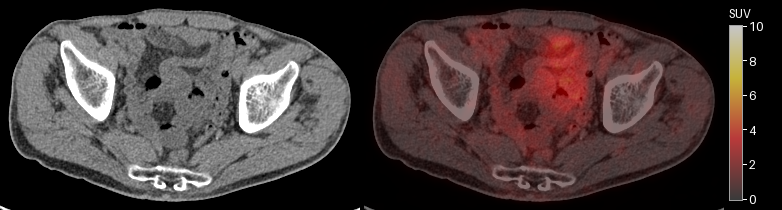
[18F]FDG PET/CT, transverse slice; CT on the left, PET fused with CT on the right.
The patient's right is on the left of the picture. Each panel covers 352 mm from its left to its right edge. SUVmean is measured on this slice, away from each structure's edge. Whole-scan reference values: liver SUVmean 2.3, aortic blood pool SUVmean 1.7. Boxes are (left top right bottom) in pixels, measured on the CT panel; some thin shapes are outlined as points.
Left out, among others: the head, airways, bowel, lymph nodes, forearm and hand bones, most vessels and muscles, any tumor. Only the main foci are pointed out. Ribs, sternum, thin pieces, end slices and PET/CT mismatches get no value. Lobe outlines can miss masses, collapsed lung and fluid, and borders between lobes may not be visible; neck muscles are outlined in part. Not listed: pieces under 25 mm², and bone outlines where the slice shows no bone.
Pelvis.
[{"structure": "left external iliac or femoral artery", "location": "(241 48 251 66)"}, {"structure": "right external iliac or femoral artery", "location": "(106 40 116 48)"}, {"structure": "left external iliac vein", "location": "(231 57 244 79)"}, {"structure": "right iliac vein", "location": "(116 48 127 65)"}, {"structure": "left gluteus maximus", "location": "outline 314,140 324,140 318,150 298,161 259,171 228,184 216,184 216,178 225,169 259,149", "uptake": "SUVmean 0.5"}, {"structure": "right gluteus maximus", "location": "outline 26,123 85,138 116,158 127,171 128,181 119,181 98,168 42,150 32,144 26,134", "uptake": "SUVmean 0.6"}, {"structure": "left gluteus medius", "location": "(268 69 342 144)", "uptake": "SUVmean 0.8"}, {"structure": "right gluteus medius", "location": "(19 51 65 128)", "uptake": "SUVmean 0.9"}, {"structure": "left gluteus minimus", "location": "outline 306,66 315,69 315,90 307,107 290,124 269,130 296,99", "uptake": "SUVmean 0.7"}, {"structure": "right gluteus minimus", "location": "outline 46,43 54,48 54,62 62,85 78,101 84,114 63,107 52,93 42,70 42,48", "uptake": "SUVmean 0.7"}, {"structure": "left iliopsoas", "location": "(248 43 304 73)", "uptake": "SUVmean 0.8"}, {"structure": "right iliopsoas", "location": "(59 26 115 67)", "uptake": "SUVmean 0.8"}, {"structure": "left ilium and acetabulum", "location": "(239 61 298 131)", "uptake": "SUVmean 0.6"}, {"structure": "right ilium", "location": "(60 41 115 119)", "uptake": "SUVmean 0.7"}, {"structure": "sacrum", "location": "(128 166 210 190)", "uptake": "SUVmean 0.6"}]
Further areas of uptake in the abdomen or pelvis: (190 43 195 49) and (200 78 206 82); highest among them: peak SUV 4.4 in this picture.